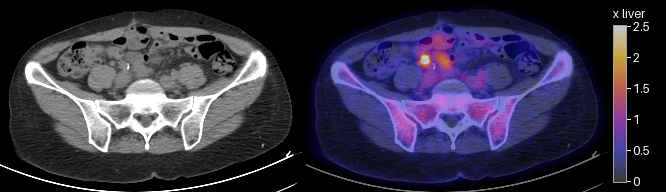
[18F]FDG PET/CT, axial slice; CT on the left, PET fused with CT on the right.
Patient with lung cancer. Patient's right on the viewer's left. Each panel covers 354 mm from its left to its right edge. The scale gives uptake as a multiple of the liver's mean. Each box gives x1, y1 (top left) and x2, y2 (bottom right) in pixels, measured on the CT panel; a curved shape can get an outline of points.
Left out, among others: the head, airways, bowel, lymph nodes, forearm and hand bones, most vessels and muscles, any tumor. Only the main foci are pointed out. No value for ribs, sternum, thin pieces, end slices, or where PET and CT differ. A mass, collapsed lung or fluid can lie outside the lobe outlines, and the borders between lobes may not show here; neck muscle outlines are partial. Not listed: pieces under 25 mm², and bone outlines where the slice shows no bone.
Pelvis.
[{"structure": "left iliac artery", "location": "x1=171 y1=70 x2=176 y2=77"}, {"structure": "right iliac artery", "location": "x1=120 y1=61 x2=128 y2=70"}, {"structure": "left iliac vein", "location": "x1=159 y1=75 x2=176 y2=89"}, {"structure": "right iliac vein", "location": "x1=115 y1=72 x2=129 y2=86"}, {"structure": "left deep back muscles", "location": "x1=151 y1=132 x2=179 y2=152", "uptake": "mean uptake 0.3 times the liver's"}, {"structure": "right deep back muscles", "location": "x1=111 y1=133 x2=142 y2=152", "uptake": "mean uptake 0.4 times the liver's"}, {"structure": "left gluteus maximus", "location": "x1=203 y1=117 x2=240 y2=143", "uptake": "mean uptake 0.2 times the liver's"}, {"structure": "right gluteus maximus", "location": "x1=54 y1=126 x2=88 y2=149"}, {"structure": "left gluteus medius", "location": "x1=206 y1=79 x2=261 y2=127", "uptake": "mean uptake 0.3 times the liver's"}, {"structure": "right gluteus medius", "location": "x1=32 y1=86 x2=86 y2=133", "uptake": "mean uptake 0.4 times the liver's"}, {"structure": "left psoas", "location": "x1=176 y1=65 x2=203 y2=88", "uptake": "mean uptake 0.3 times the liver's"}, {"structure": "left iliacus", "location": "outline 235,75 231,82 221,88 206,94 197,93 198,90 216,81"}, {"structure": "right psoas", "location": "x1=89 y1=66 x2=115 y2=89", "uptake": "mean uptake 0.4 times the liver's"}, {"structure": "right iliacus", "location": "x1=58 y1=82 x2=94 y2=98"}, {"structure": "left ilium", "location": "outline 256,52 265,61 264,73 229,88 215,98 204,115 198,142 185,149 181,125 192,112 194,98 215,94 228,86", "uptake": "mean uptake 0.8 times the liver's"}, {"structure": "right ilium", "location": "outline 30,62 38,64 62,89 94,103 98,115 110,128 105,151 89,142 88,126 83,112 71,98 28,81 25,68", "uptake": "mean uptake 0.8 times the liver's"}, {"structure": "sacrum", "location": "x1=96 y1=93 x2=192 y2=146", "uptake": "mean uptake 0.9 times the liver's"}, {"structure": "vertebra", "location": "x1=139 y1=80 x2=150 y2=82"}]
There is increased uptake at x1=115 y1=55 x2=123 y2=64 (peak over 2.5 x liver, where the scale ends).